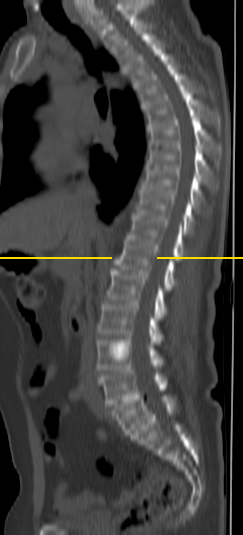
Sagittal CT along the spine; the yellow line, broken over the vertebra, marks the level of the next picture.
The line crosses the T12 vertebral body.
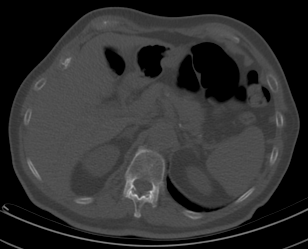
Axial CT, bone window.
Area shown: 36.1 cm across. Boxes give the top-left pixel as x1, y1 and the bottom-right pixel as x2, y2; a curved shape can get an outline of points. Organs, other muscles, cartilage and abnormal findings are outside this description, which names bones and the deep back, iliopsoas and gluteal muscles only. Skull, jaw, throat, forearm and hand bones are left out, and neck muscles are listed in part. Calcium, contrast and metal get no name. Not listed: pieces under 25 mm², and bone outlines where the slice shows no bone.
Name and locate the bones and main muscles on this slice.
The part of T11 is at outline 130,191 139,198 150,195 152,199 151,202 146,201 142,204 139,208 138,217 134,215 134,202 125,196. The T12 vertebra is at x1=123 y1=148 x2=164 y2=206. Left rib 7: x1=267 y1=75 x2=277 y2=92. Left rib 8: x1=276 y1=113 x2=282 y2=127. The left rib 9 is at x1=270 y1=148 x2=277 y2=164. Left rib 10 at x1=235 y1=188 x2=253 y2=203. Left rib 11: x1=183 y1=210 x2=200 y2=218. The right rib 7 is at x1=60 y1=59 x2=68 y2=68. The right rib 8 is at x1=34 y1=79 x2=44 y2=90. The right rib 9 is at x1=24 y1=109 x2=30 y2=125. The right rib 10 is at x1=28 y1=160 x2=40 y2=180. The right rib 11 is at x1=75 y1=198 x2=92 y2=203. Left paraspinal muscles at x1=143 y1=205 x2=187 y2=225. The right paraspinal muscles are at x1=86 y1=197 x2=132 y2=216.